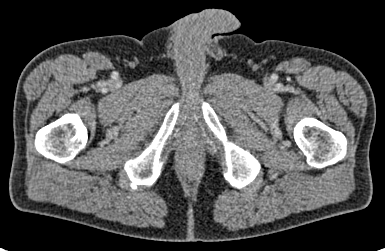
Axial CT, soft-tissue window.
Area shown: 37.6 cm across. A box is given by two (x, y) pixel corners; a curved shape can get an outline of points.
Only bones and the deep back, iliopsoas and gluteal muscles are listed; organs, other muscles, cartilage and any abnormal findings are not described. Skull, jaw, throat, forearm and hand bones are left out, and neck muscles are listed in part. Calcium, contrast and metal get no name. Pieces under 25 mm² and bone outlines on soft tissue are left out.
Pelvis.
Left inferior pubic (ischiopubic) ramus and ischium: outline (203, 102) (212, 108) (227, 140) (247, 151) (258, 162) (258, 172) (246, 186) (233, 186) (223, 176) (227, 167) (225, 156) (203, 118) (200, 107). The right inferior pubic (ischiopubic) ramus and ischium are at outline (174, 104) (178, 104) (178, 113) (159, 154) (161, 167) (158, 176) (152, 184) (139, 184) (134, 189) (125, 164) (153, 143). The left femur is at (293, 117)-(347, 168). Right femur at (34, 113)-(87, 163). Left gluteus maximus at (216, 168)-(350, 227). Right gluteus maximus: (31, 162)-(164, 224). The left iliopsoas is at (290, 97)-(312, 118). Right iliopsoas: (74, 101)-(92, 118).